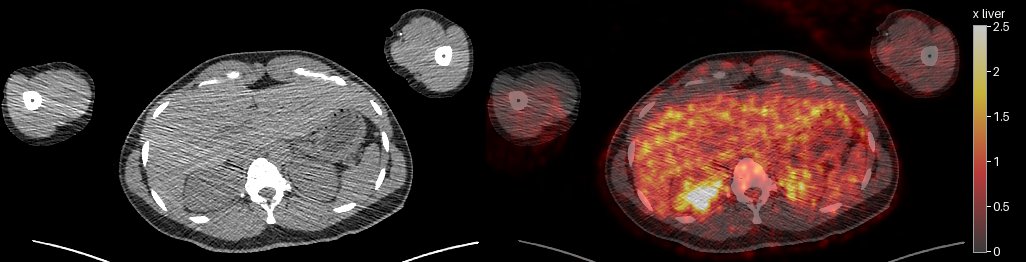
FDG PET/CT, axial view; CT on the left, PET fused with CT on the right.
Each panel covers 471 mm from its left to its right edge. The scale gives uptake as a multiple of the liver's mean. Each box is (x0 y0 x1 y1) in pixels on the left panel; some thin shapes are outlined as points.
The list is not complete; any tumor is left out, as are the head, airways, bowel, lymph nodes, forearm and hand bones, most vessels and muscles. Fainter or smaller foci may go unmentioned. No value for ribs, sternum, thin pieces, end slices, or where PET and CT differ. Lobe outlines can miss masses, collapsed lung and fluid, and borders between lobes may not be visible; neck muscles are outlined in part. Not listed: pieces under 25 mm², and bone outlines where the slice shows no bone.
Abdominal level.
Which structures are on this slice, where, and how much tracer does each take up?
Left kidney, (295 162 335 196), mean uptake 1.4 times the liver's. Right kidney, (186 166 238 208), mean uptake 1.8 times the liver's. Liver (150 82 363 208): here 1.0 times the whole liver's mean. The spleen is at (336 143 378 202), mean uptake 0.9 times the liver's. The stomach is at (315 107 364 162), mean uptake 0.8 times the liver's. Aorta, (269 143 291 162), mean uptake 0.9 times the liver's. Inferior vena cava, (230 143 254 164), mean uptake 1.2 times the liver's. Left deep back muscles (277 200 327 228): mean uptake 0.2 times the liver's. Right deep back muscles (212 206 265 236): mean uptake 0.2 times the liver's. The left humerus is at (435 46 451 65), mean uptake 0.1 times the liver's. The right humerus is at (23 91 41 110), mean uptake 0.2 times the liver's. Vertebrae (parts of two levels) (246 158 283 200) and (260 200 279 224): mean uptake 0.9 times the liver's. The right ribs are at (154 103 166 117) and (143 143 148 165) and (152 191 166 210) and (191 217 208 222). Left ribs: (335 77 345 85) and (371 101 380 114) and (383 132 388 151) and (375 169 384 190) and (334 203 354 211).
On PET there is increased uptake at (198 181 234 210), in or next to the right kidney (peak above 2.5 times the liver's mean, the top of the scale).